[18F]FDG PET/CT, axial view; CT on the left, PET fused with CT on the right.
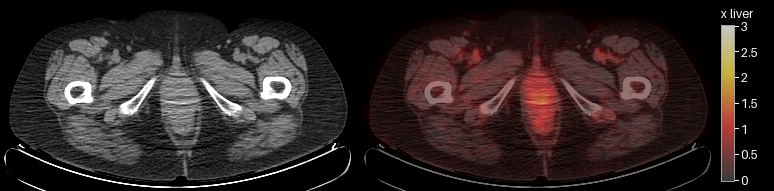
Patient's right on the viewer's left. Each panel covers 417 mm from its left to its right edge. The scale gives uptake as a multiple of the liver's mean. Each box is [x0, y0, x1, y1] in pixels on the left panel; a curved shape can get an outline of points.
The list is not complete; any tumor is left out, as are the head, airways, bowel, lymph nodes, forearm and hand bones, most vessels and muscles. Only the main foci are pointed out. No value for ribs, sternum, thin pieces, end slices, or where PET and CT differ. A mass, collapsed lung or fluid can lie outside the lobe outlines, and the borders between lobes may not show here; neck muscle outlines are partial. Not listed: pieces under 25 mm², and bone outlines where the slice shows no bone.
The slice passes through the pelvis.
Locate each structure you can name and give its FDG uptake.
Outlined structures:
- Left gluteus maximus: [231, 113, 297, 159]; mean uptake 0.2 times the liver's
- Right gluteus maximus: [63, 116, 138, 162]; mean uptake 0.2 times the liver's
- Left inferior pubic (ischiopubic) ramus and ischium: outline 200,79 222,97 240,106 240,112 236,116 223,112; mean uptake 0.3 times the liver's
- Right inferior pubic (ischiopubic) ramus and ischium: outline 153,78 155,78 154,82 137,109 130,115 121,113 120,105 132,99
- Left femur: [261, 76, 290, 99]; mean uptake 0.3 times the liver's
- Right femur: [64, 81, 92, 103]; mean uptake 0.4 times the liver's